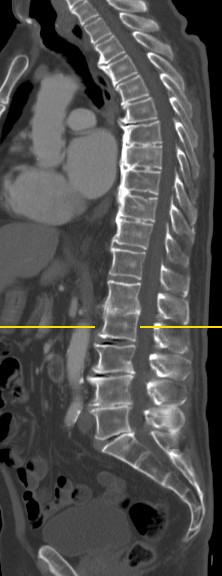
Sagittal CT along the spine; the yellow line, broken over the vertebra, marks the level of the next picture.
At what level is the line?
Level: L2.
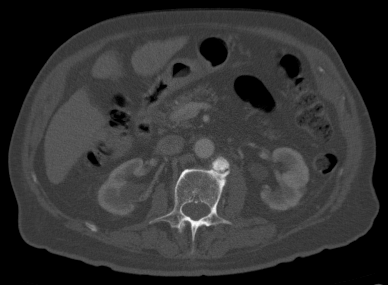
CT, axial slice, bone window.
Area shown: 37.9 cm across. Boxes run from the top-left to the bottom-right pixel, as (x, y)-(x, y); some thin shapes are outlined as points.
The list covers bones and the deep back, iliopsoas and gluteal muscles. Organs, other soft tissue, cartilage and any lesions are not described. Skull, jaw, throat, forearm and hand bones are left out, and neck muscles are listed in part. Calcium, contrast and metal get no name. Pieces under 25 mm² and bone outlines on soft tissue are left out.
Anatomy:
L2: outline (218, 158) (228, 166) (228, 174) (216, 204) (216, 213) (229, 223) (200, 225) (192, 240) (188, 220) (184, 220) (179, 228) (166, 220) (150, 222) (172, 211) (175, 186) (184, 169) (209, 170)
Right rib 12: (86, 223)-(95, 230)
Left paraspinal muscles: (200, 226)-(269, 257)
Right paraspinal muscles: (117, 226)-(188, 256)
Left psoas muscle: (226, 169)-(245, 214)
Right psoas muscle: (152, 184)-(166, 213)